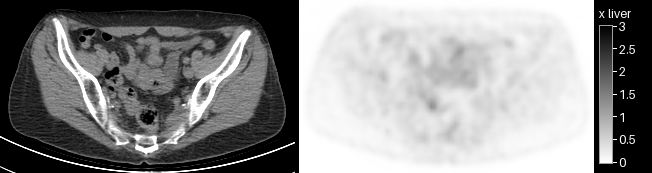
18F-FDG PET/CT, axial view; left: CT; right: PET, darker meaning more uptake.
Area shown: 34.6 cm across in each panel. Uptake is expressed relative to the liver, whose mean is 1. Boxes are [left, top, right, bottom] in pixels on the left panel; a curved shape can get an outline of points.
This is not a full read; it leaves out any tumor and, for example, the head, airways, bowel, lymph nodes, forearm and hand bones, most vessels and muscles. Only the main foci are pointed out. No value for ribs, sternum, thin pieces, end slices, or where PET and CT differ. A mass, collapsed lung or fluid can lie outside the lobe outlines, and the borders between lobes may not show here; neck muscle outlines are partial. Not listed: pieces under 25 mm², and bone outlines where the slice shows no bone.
Pelvis.
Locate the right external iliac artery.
At [110, 52, 116, 59].
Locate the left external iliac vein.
At [184, 67, 192, 78].
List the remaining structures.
Right iliopsoas muscle: [69, 41, 107, 74]; about 0.3 x liver
Left external iliac artery: [183, 57, 188, 63]
Right gluteus maximus: outline 42,86 49,88 67,106 101,129 110,138 111,145 99,142 51,112 42,98; about 0.2 x liver
Left gluteus maximus: outline 251,95 256,97 256,104 246,119 218,129 190,144 180,143 184,136; about 0.2 x liver
Right gluteus minimus: outline 49,28 53,31 57,53 74,80 56,65 48,50 46,37
Left gluteus minimus: outline 250,38 254,40 255,46 246,66 238,75 220,87 220,82 239,62 244,44
Left gluteus medius: outline 257,46 265,54 264,72 257,89 246,97 214,110 223,89 249,67; about 0.3 x liver
Left iliopsoas muscle: outline 236,33 239,33 238,37 215,69 204,76 193,71 189,64 193,53 212,56 221,51; about 0.3 x liver
Right iliac bone: outline 53,19 58,20 75,60 96,79 104,99 105,120 98,122 94,118 77,78 62,61; about 0.4 x liver
Left iliac bone: outline 246,30 249,35 236,66 219,81 199,118 190,123 190,102 197,84 222,64; about 0.4 x liver
Right gluteus medius: outline 39,35 43,37 48,58 75,88 83,106 71,104 39,79 32,54 34,41; about 0.3 x liver
Sacrum: [133, 135, 157, 153] and [108, 120, 131, 144] and [164, 128, 183, 143]; about 0.4 x liver
Right external iliac vein: [106, 59, 116, 69]